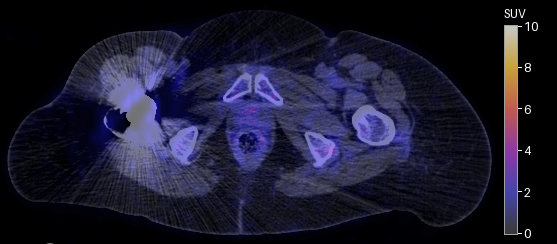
18F-FDG PET/CT, axial view; PET fused with CT.
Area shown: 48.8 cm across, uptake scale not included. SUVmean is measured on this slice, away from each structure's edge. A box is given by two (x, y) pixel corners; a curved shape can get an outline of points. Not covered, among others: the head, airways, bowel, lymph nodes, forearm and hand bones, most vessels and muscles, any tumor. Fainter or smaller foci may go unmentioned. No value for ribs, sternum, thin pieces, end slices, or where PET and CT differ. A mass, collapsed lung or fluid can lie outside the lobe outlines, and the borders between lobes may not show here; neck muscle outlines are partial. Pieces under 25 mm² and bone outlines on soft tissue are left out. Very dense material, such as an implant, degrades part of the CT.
The slice passes through the pelvis.
Left gluteus maximus, (279, 150)-(400, 195), SUVmean 0.6. The right gluteus maximus is at (113, 147)-(213, 195), SUVmean 0.7. The left iliopsoas is at (347, 89)-(364, 106), SUVmean 1.2. Left ischium (304, 132)-(333, 166): SUVmean 2.2. The left pubic bone is at (254, 72)-(283, 108), SUVmean 2.2. The right hip bone is at (170, 127)-(196, 163), SUVmean 1.9. Right pubic bone, (224, 72)-(250, 101), SUVmean 2.0. The left femur is at (352, 105)-(394, 144), SUVmean 1.7. Right femur, (114, 91)-(156, 140), SUVmean 0.8.